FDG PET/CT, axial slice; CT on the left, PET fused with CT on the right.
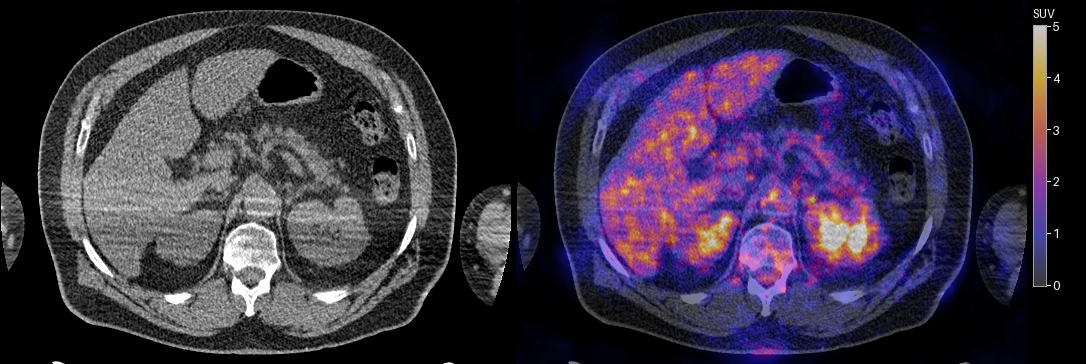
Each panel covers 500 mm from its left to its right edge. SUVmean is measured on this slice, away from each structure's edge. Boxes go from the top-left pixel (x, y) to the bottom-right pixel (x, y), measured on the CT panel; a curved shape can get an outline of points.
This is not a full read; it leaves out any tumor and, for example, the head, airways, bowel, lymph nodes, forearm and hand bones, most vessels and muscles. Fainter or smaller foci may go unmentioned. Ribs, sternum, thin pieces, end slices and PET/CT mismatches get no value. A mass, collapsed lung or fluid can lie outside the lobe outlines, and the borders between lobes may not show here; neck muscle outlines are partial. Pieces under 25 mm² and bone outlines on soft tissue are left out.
The slice passes through the abdomen.
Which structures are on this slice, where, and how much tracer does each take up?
Left adrenal at (286, 182) to (319, 204). Right adrenal at (201, 191) to (227, 200). The left kidney is at (289, 197) to (370, 266), mean SUV 4.5. Right kidney, (155, 210) to (220, 266), mean SUV 3.1. Liver, (83, 50) to (276, 276), mean SUV 2.3. The pancreas is at outline (261, 124) (280, 124) (284, 130) (293, 128) (302, 134) (306, 141) (316, 145) (324, 159) (333, 161) (334, 173) (347, 190) (315, 180) (315, 174) (293, 147) (280, 141) (255, 140) (252, 136) (254, 128), mean SUV 1.6. Stomach with its contents (252, 57) to (322, 106) and (238, 102) to (250, 112): mean SUV 0.4. Aorta (244, 179) to (276, 215): mean SUV 2.3. The IVC is at (211, 170) to (234, 190), mean SUV 1.3. Portal or splenic vein, (201, 148) to (233, 167) and (280, 151) to (303, 175), mean SUV 2.4. The left paraspinal muscles are at (258, 288) to (328, 329), mean SUV 0.5. Right paraspinal muscles (169, 287) to (242, 329): mean SUV 0.4. Vertebrae (parts of two levels) (223, 222) to (280, 292) and (232, 276) to (240, 290) and (234, 285) to (265, 315): mean SUV 2.0. The right ribs are at (77, 122) to (90, 150) and (83, 237) to (111, 275) and (164, 294) to (189, 303). The left ribs are at (408, 133) to (414, 158) and (400, 216) to (416, 252) and (315, 290) to (347, 301).
Increased uptake in or close to the left kidney lies at (293, 197) to (299, 201), (304, 214) to (352, 254) and (316, 211) to (322, 218); brightest of these: peak above the display maximum of SUV 5. Increased uptake in or close to the right kidney lies at (184, 216) to (214, 251); peak above the display maximum of SUV 5.